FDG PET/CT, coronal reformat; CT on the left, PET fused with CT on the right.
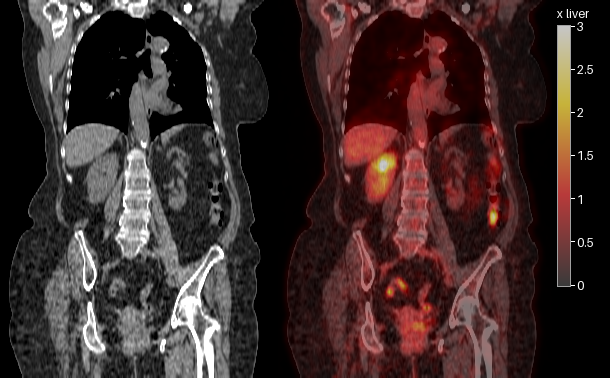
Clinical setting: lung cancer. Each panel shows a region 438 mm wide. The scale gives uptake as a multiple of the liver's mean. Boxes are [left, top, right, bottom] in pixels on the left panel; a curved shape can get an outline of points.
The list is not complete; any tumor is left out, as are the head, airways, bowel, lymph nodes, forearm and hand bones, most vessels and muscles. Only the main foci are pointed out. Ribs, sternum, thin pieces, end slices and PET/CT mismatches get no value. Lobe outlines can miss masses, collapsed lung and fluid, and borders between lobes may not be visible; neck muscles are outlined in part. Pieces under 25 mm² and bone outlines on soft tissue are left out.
The plane lies in the middle of the trunk.
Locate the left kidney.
At [169, 178, 186, 208].
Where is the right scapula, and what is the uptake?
At [52, 19, 66, 40] and [73, 9, 79, 18]; about 0.5 x liver.
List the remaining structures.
Left gluteus medius: [215, 259, 228, 311]; about 0.3 x liver
Right adrenal: [119, 134, 121, 146]
Vertebrae (parts of 8 levels): [135, 0, 148, 5] and [115, 0, 126, 5] and [129, 3, 144, 18] and [131, 150, 140, 155] and [125, 156, 148, 174] and [125, 175, 149, 193] and [123, 197, 149, 215] and [119, 216, 148, 233] and [116, 234, 145, 255]; about 0.7 x liver
Left femur: [179, 303, 218, 377]; about 0.2 x liver
Upper lobe of the left lung: [147, 12, 209, 115]; about 0.2 x liver
Spleen: [162, 125, 182, 143] and [210, 153, 216, 161]
Left iliac artery: [152, 247, 158, 255] and [166, 266, 170, 274]
Lower lobe of the left lung: outline 184,106 187,109 196,109 197,112 202,112 203,116 210,116 212,124 206,124 205,121 182,121 181,124 171,124 165,130 155,133 151,140 150,125 151,116 154,115 154,112 156,112 157,116 163,116 164,119 168,119 169,116 178,116 179,112 183,111; about 0.3 x liver
Right kidney: [86, 153, 118, 205]; about 1.8 x liver
Left clavicle: [185, 6, 190, 11]
Right humerus: [43, 0, 66, 24]; about 0.3 x liver
Left iliac vein: [140, 247, 149, 255]
Right pelvic bone: [83, 303, 104, 352]; about 0.5 x liver
Right gluteus medius: [65, 237, 81, 296]; about 0.4 x liver
Pancreas: [177, 166, 186, 177]
Right ribs: [112, 3, 126, 8] and [90, 16, 98, 24] and [78, 31, 82, 40] and [71, 47, 75, 52] and [69, 56, 72, 65] and [67, 72, 71, 77] and [67, 84, 69, 93] and [65, 100, 68, 111] and [64, 122, 66, 133] and [61, 147, 63, 155] and [67, 175, 70, 180]
Left iliac bone and acetabulum: outline 211,247 220,247 222,258 215,261 205,275 200,287 200,305 193,305 192,302 189,305 184,305 177,312 181,324 172,327 171,319 179,291 183,284 186,284 189,278 195,275 200,266 203,265; about 0.4 x liver
Left gluteus minimus: [203, 272, 214, 311]; about 0.3 x liver
Right clavicle: [81, 3, 91, 11]
Pulmonary artery: [152, 59, 164, 74]; about 0.7 x liver
Left atrium: [145, 91, 163, 105]
Portal or splenic vein: [173, 159, 180, 165]
Right iliac bone: [75, 231, 95, 290]; about 0.6 x liver
Left iliopsoas muscle: outline 154,194 157,197 165,224 172,237 178,265 189,266 190,262 195,262 200,256 205,256 200,268 197,269 195,274 191,274 181,286 178,286 174,280 155,243 154,212 152,208; about 0.3 x liver
Left adrenal: [157, 144, 162, 152]
Aorta: [129, 81, 149, 146] and [154, 37, 168, 49]; about 0.7 x liver
Lower lobe of the right lung: [67, 66, 131, 133]; about 0.3 x liver
Liver: [65, 125, 118, 168]; here 1.1 times the whole liver's mean
Left ribs: [173, 16, 180, 24] and [188, 31, 195, 40] and [201, 47, 206, 55] and [205, 59, 209, 65] and [206, 75, 209, 80] and [207, 87, 211, 93] and [207, 100, 211, 108] and [214, 122, 218, 133] and [221, 147, 225, 155] and [225, 172, 227, 180]
Left external iliac vein: [166, 275, 173, 286]
Right gluteus maximus: [45, 266, 68, 371]; about 0.3 x liver
Upper lobe of the right lung: [73, 12, 143, 71]; about 0.2 x liver
Left ischiopubic ramus: [159, 341, 165, 352]
Right psoas muscle: [105, 178, 121, 233]; about 0.6 x liver
Increased uptake in or close to the right kidney lies at [98, 156, 115, 174]; peak above the display maximum of 3 x liver.
Further areas of uptake in the abdomen or pelvis: [213, 212, 217, 221]; up to 2.7 x liver.